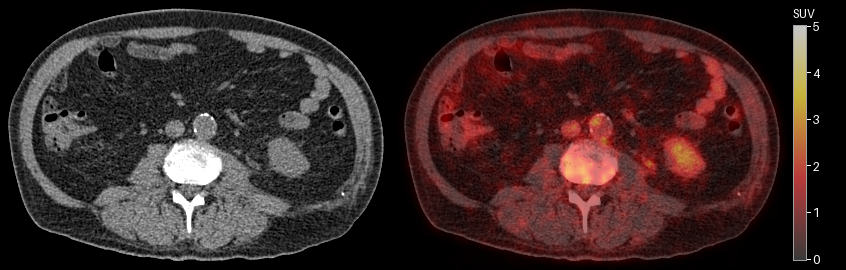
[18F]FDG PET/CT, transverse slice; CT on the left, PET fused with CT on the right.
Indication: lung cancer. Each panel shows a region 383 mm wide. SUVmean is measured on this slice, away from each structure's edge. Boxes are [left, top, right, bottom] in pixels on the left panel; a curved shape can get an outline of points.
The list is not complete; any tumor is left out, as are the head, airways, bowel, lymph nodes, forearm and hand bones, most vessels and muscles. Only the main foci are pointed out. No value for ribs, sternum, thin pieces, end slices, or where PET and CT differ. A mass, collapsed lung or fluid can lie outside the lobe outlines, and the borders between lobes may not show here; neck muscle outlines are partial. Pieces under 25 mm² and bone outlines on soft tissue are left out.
Abdominal level.
On this slice:
Left kidney: [269, 137, 308, 176]; SUVmean 2.3
Aorta: [192, 113, 215, 138]; SUVmean 1.8
Inferior vena cava: [166, 120, 185, 136]; SUVmean 1.9
Left deep back muscles: [195, 200, 262, 246]; SUVmean 0.7
Right deep back muscles: [106, 199, 183, 243]; SUVmean 0.7
Left psoas: [221, 154, 246, 189]; SUVmean 0.6
Right psoas: [132, 147, 163, 187]; SUVmean 0.9
Vertebra: [164, 145, 220, 184] and outline 173,194 180,194 187,202 191,202 198,196 203,199 203,204 198,204 192,208 189,230 187,229 186,211 182,204 173,201